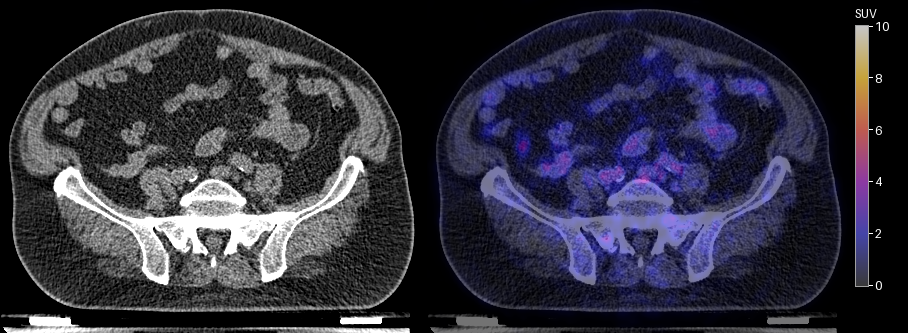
18F-FDG PET/CT, axial view; left: CT; right: fused PET/CT.
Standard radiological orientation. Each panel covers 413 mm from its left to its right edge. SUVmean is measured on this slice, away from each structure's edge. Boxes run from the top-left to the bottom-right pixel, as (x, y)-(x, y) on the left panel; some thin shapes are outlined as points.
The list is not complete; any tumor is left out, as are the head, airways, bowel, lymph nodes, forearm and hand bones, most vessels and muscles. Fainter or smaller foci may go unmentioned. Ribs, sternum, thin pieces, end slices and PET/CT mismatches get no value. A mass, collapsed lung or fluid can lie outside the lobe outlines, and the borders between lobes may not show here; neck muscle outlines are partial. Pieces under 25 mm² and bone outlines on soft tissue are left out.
Pelvis.
The left iliac artery is at (231, 154)-(254, 174), SUVmean about 2.6. Right iliac artery: (186, 166)-(196, 180). The left iliac vein is at (211, 164)-(231, 179), SUVmean about 2.4. Right iliac vein, (171, 167)-(188, 185), SUVmean about 2.9. The left deep back muscles are at (221, 254)-(254, 286), SUVmean about 1.1. Right deep back muscles, (175, 258)-(208, 286), SUVmean about 1.1. Left gluteus maximus: (300, 263)-(324, 276). Right gluteus maximus (98, 263)-(136, 277): SUVmean about 0.4. The left gluteus medius is at (289, 178)-(367, 257), SUVmean about 0.7. Right gluteus medius (58, 201)-(139, 260): SUVmean about 0.6. The left psoas is at (251, 164)-(280, 196), SUVmean about 1.2. The left iliacus is at outline (337, 167) (339, 169) (336, 180) (322, 199) (301, 208) (286, 208) (286, 204) (313, 194), SUVmean about 0.7. The right psoas is at (141, 167)-(171, 203), SUVmean about 1.2. Right iliacus at (92, 186)-(142, 214). Left ilium, outline (349, 155) (359, 158) (362, 171) (357, 174) (347, 196) (300, 220) (293, 227) (285, 243) (285, 270) (280, 276) (263, 282) (261, 249) (277, 226) (280, 212) (299, 212) (321, 201) (334, 185) (343, 160), SUVmean about 1.4. Right ilium outline (69, 166) (76, 167) (91, 193) (118, 214) (150, 218) (151, 229) (168, 255) (167, 283) (155, 282) (141, 270) (143, 252) (127, 226) (70, 197) (58, 196) (54, 189) (55, 178): SUVmean about 1.4. Sacrum (151, 210)-(279, 256) and (211, 258)-(214, 266): SUVmean about 1.6. Vertebra (181, 180)-(245, 205): SUVmean about 1.8.